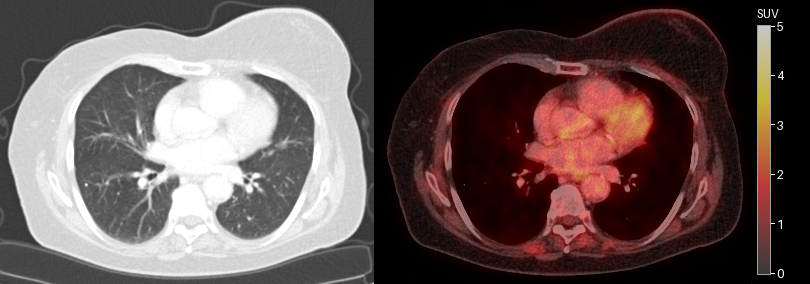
FDG PET/CT, axial slice (lung window); left: CT; right: fused PET/CT.
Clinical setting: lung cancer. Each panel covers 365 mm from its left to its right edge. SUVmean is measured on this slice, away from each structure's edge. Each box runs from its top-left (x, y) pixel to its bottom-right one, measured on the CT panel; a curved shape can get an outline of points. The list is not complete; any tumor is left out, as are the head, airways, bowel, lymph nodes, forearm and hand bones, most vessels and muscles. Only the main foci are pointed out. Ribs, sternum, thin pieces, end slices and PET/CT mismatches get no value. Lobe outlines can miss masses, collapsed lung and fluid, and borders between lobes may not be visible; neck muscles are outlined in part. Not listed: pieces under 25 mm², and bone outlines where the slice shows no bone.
Chest.
Left lower lobe, (215, 163) to (308, 239), SUVmean 0.4. Right lower lobe, (75, 162) to (179, 244), SUVmean 0.4. Right middle lobe, (73, 65) to (176, 165), SUVmean 0.4. The left upper lobe is at (238, 74) to (314, 168), SUVmean 0.4. Right upper lobe at (164, 73) to (183, 85). Myocardium, (224, 97) to (276, 148), SUVmean 2.4. Left atrium (170, 134) to (236, 172): SUVmean 1.9. Right atrium, (155, 93) to (179, 135), SUVmean 1.6. The left ventricle is at (249, 119) to (256, 127). Right ventricle, (192, 77) to (246, 115), SUVmean 1.6. The aorta is at (175, 106) to (208, 132) and (203, 176) to (231, 199), SUVmean 1.9. Left deep back muscles, (195, 236) to (228, 250), SUVmean 1.1. Right deep back muscles (158, 236) to (185, 252): SUVmean 0.8. The left scapula is at (304, 179) to (329, 216). Right scapula at (48, 173) to (70, 204). Sternum at (176, 62) to (208, 74). Vertebrae (parts of two levels): (172, 186) to (206, 218) and (175, 226) to (206, 242) and (186, 246) to (191, 252). Right ribs at (69, 96) to (80, 122) and (67, 142) to (72, 170) and (73, 189) to (103, 239) and (165, 214) to (174, 233). Left ribs: (258, 69) to (282, 79) and (307, 97) to (319, 122) and (312, 145) to (319, 172) and (263, 194) to (303, 244) and (207, 213) to (217, 231).